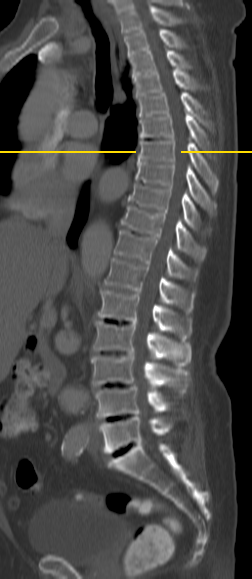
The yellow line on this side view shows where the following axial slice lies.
The line runs through the body of T7.
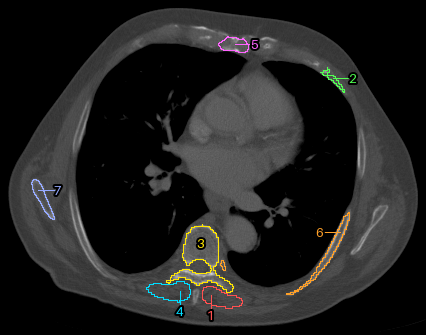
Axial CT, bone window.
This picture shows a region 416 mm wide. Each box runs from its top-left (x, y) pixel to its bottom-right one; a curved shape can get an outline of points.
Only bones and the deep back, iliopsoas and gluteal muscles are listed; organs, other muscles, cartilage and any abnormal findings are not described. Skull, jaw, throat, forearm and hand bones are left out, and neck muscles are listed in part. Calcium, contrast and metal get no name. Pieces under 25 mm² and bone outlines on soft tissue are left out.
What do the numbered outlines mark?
1: left deep back muscles
2: left rib
3: T7 vertebra
4: right deep back muscles
5: sternum
6: left rib
7: right scapula
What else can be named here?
Part of T6: (193, 289) to (198, 303)
Left scapula: outline (381, 205) (387, 206) (384, 215) (370, 230) (360, 249) (352, 254) (352, 250) (368, 228) (375, 209)
Right ribs: outline (88, 101) (87, 119) (82, 130) (81, 142) (73, 154) (74, 136) and outline (69, 192) (72, 192) (82, 229) (96, 260) (106, 272) (118, 279) (103, 276) (86, 256) (74, 228)
Left rib: (357, 130) to (366, 179)